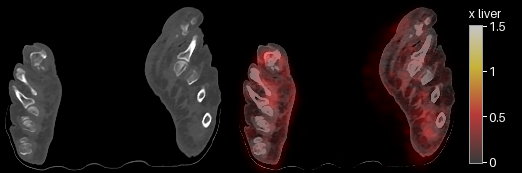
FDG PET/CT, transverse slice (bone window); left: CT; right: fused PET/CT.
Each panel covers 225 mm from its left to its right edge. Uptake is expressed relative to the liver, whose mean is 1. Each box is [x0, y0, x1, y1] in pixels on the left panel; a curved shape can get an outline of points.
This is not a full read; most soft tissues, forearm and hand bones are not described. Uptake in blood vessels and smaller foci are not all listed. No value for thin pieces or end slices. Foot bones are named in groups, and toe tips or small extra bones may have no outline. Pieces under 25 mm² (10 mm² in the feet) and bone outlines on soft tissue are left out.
The slice passes through the ankles or feet.
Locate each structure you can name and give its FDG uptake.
Left metatarsals at [173, 62, 197, 84] and [202, 111, 211, 127] and [198, 86, 204, 101]. Right metatarsals: [21, 102, 39, 130] and [21, 137, 29, 153]. The left toe bones are at [178, 33, 198, 62] and [176, 19, 194, 35]. Right toe bones at [29, 50, 45, 67] and [12, 85, 34, 105] and [16, 66, 26, 82] and [30, 86, 37, 95] and [21, 114, 23, 119].